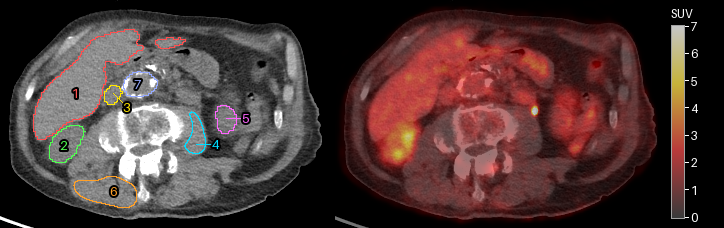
PET/CT with FDG, axial slice; left: CT; right: fused PET/CT.
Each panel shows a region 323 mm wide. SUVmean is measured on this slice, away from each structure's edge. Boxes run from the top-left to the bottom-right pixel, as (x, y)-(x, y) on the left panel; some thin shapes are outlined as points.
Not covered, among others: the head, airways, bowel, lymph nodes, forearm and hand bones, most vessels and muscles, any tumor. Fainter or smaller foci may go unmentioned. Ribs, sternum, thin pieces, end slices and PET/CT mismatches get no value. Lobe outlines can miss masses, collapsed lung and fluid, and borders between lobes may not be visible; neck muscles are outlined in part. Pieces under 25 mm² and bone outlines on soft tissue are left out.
Abdominal level.
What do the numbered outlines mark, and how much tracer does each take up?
1: liver, SUVmean 2.5
2: right kidney, SUVmean 4.1
3: inferior vena cava, SUVmean 2.2
4: left psoas, SUVmean 0.7
5: left kidney
6: right deep back muscles, SUVmean 1.0
7: aorta, SUVmean 2.1
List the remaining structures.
Gallbladder: (104, 63)-(114, 76)
Left deep back muscles: (151, 165)-(214, 205); SUVmean 0.8
Right psoas: (79, 125)-(104, 166); SUVmean 0.8
Vertebrae (parts of three levels): (119, 106)-(181, 149) and (100, 136)-(114, 151) and (141, 149)-(161, 163) and (119, 151)-(135, 174) and (172, 156)-(175, 165) and (141, 160)-(156, 173) and (124, 161)-(134, 176) and (138, 184)-(148, 200); SUVmean 1.5
Left rib: (275, 112)-(281, 127)
On PET there is increased uptake at (58, 149)-(68, 158) and (66, 130)-(78, 149), in or next to the right kidney (highest among them: peak SUV 5.9 in this picture).
There is also increased uptake at (196, 106)-(202, 114) (peak above SUV 7, the top of the scale).